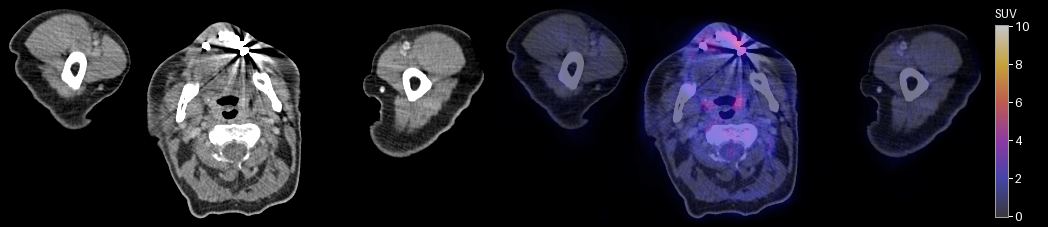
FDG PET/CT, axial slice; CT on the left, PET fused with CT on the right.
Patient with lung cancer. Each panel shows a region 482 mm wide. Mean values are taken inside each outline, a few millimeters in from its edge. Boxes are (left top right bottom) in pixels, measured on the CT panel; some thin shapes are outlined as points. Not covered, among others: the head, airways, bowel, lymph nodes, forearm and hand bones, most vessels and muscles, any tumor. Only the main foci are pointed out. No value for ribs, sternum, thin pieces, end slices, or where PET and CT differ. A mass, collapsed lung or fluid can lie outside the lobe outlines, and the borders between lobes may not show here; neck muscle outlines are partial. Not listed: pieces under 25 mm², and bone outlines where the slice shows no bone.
Level of the upper cervical spine.
The left humerus is at (403 67 430 101), SUVmean about 0.6. The right humerus is at (62 51 86 89), SUVmean about 0.6. Cervical vertebrae (parts of two levels), (213 123 258 145) and (210 132 213 142), SUVmean about 2.6.
There is a focus of increased uptake at the level of the upper neck, over 4 cm in front of the spine, near the midline (peak SUV 5.0 in this picture), at (225 32 247 53). A focus of increased uptake lies at the level of the upper neck, near the midline, in front of the spine, at (236 96 244 108); peak SUV 4.3 in this picture.